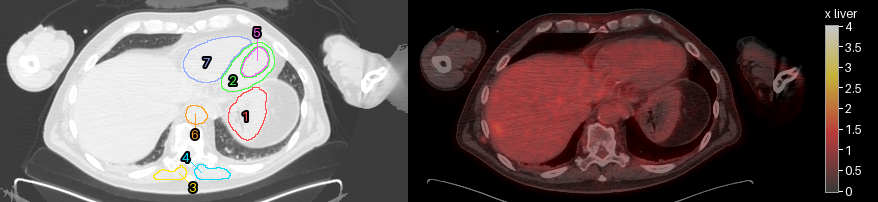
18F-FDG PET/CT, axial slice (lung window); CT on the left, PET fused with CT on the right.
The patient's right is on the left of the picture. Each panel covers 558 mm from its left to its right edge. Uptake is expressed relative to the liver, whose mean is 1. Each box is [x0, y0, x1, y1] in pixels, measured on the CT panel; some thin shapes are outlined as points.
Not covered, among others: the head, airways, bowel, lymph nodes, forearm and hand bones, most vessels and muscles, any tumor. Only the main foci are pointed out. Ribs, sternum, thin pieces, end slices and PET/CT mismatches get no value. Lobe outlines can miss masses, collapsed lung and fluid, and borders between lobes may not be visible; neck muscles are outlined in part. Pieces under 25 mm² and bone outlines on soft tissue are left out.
Level of the lung bases and upper abdomen.
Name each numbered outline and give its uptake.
1: stomach, mean uptake 0.5 times the liver's
2: myocardium, mean uptake 0.7 times the liver's
3: right deep back muscles, mean uptake 0.3 times the liver's
4: left deep back muscles, mean uptake 0.3 times the liver's
5: left ventricle, mean uptake 0.8 times the liver's
6: aorta, mean uptake 0.9 times the liver's
7: right ventricle, mean uptake 0.8 times the liver's
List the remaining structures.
Liver: [74, 56, 194, 161]; here 1.1 times the whole liver's mean
Left lower lobe: outline 298,115 298,124 285,145 269,156 253,161 236,161 220,155 215,147 214,120 220,116 225,120 232,135 244,145 260,147 271,145 282,139 292,129 and [296, 92, 303, 105]; mean uptake 0.3 times the liver's
Right lower lobe: outline 171,123 167,139 163,143 162,155 157,160 139,167 135,164 127,165 146,156 156,145 163,130
Right middle lobe: [96, 34, 181, 63]; mean uptake 0.1 times the liver's
Left upper lobe: [275, 62, 303, 92]; mean uptake 0.2 times the liver's
Inferior vena cava: [165, 105, 178, 119]; mean uptake 0.9 times the liver's
Left humerus: [361, 68, 385, 92]; mean uptake 0.3 times the liver's
Right humerus: [20, 55, 38, 72]; mean uptake 0.2 times the liver's
Sternum: [178, 27, 195, 32]
Vertebrae (parts of two levels): [166, 124, 214, 170] and [187, 175, 193, 180]; mean uptake 0.5 times the liver's
Right ribs: [84, 56, 96, 70] and [70, 87, 75, 103] and [70, 121, 77, 137] and [86, 155, 103, 170] and [130, 167, 154, 177]
Left ribs: [274, 43, 287, 56] and [299, 70, 307, 82] and [301, 101, 306, 117] and [286, 133, 298, 150] and [229, 164, 261, 172]